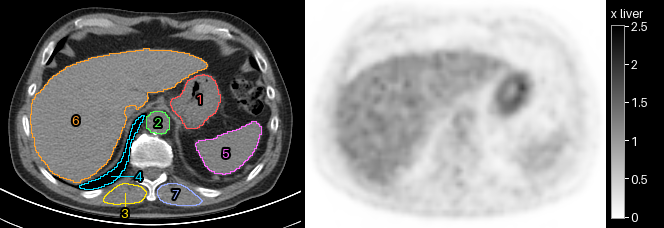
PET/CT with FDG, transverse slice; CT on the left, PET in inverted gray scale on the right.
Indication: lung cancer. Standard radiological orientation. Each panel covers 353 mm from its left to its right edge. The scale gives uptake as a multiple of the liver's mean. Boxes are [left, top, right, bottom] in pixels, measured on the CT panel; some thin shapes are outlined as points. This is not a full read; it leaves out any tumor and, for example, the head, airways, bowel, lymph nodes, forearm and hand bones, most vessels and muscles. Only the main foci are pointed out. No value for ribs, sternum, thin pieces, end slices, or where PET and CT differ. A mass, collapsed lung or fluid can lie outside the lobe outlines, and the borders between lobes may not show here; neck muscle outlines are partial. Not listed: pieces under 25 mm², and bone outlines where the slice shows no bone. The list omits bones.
Lower chest and upper abdomen.
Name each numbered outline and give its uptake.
1: stomach, mean uptake 1.0 times the liver's
2: aorta, mean uptake 0.8 times the liver's
3: right deep back muscles, mean uptake 0.3 times the liver's
4: right lower lobe
5: spleen, mean uptake 0.6 times the liver's
6: liver, mean uptake on this slice 1.0 times the whole liver's mean
7: left deep back muscles, mean uptake 0.3 times the liver's
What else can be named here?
Right middle lobe: [54, 41, 62, 51]
Inferior vena cava: [125, 106, 135, 116]